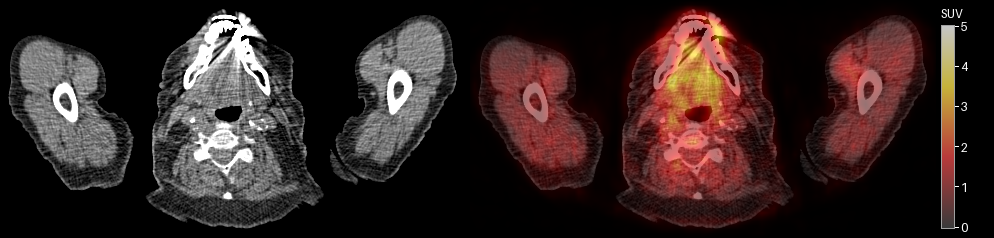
FDG PET/CT, axial slice; left: CT; right: fused PET/CT.
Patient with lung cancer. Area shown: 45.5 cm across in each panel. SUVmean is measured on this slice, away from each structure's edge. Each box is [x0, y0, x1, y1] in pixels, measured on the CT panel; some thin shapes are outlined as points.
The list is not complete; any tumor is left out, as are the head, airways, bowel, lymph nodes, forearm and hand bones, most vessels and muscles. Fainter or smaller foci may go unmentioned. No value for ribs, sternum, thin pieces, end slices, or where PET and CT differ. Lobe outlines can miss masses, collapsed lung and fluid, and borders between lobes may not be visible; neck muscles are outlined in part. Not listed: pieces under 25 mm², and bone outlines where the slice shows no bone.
Level of the middle cervical spine.
Left deep back muscles (part) at [237, 166, 253, 185]. Left humerus, [387, 68, 411, 114], SUVmean about 0.8. Right humerus [53, 82, 77, 122]: SUVmean about 0.9. Cervical vertebrae (parts of three levels), [217, 123, 228, 127] and [194, 130, 237, 159] and [245, 136, 253, 142] and [214, 148, 251, 173], SUVmean about 2.0.
Focal uptake at the level of the middle of the neck, near the midline, in front of the spine, at [198, 62, 250, 104]: peak SUV 3.8 in this picture. There is a focus of increased uptake at the level of the middle of the neck, over 4 cm in front of the spine (peak SUV 3.6 in this picture), at [244, 25, 252, 41]. A focus of increased uptake lies at the level of the middle of the neck, over 4 cm in front of the spine, near the midline, at [213, 43, 230, 61]; peak SUV 3.6 in this picture. There is a focus of increased uptake at the level of the middle of the neck, right of the midline, in front of the spine (peak SUV 3.0 in this picture), at [209, 101, 215, 106].